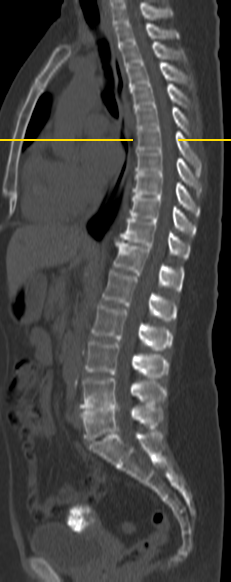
Sagittal CT along the spine; the yellow line, broken over the vertebra, marks the level of the next picture.
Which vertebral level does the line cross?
Level: T7.
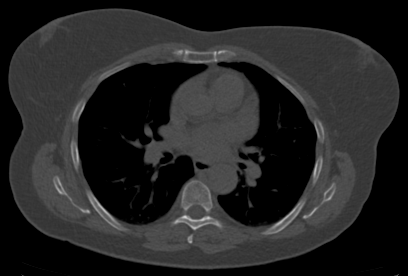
Transverse CT slice, bone window.
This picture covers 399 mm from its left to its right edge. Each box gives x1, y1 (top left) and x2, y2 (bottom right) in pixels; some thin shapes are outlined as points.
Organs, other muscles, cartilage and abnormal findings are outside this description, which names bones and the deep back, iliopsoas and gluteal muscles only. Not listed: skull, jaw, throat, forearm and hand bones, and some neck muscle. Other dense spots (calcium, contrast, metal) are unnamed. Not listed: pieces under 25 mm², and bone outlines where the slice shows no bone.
| Structure | Location |
|---|---|
| part of T6 | x1=188 y1=235 x2=193 y2=241 |
| T7 vertebra | x1=182 y1=181 x2=211 y2=212 and x1=171 y1=215 x2=225 y2=231 |
| left 4th rib | x1=277 y1=78 x2=304 y2=103 |
| left 5th rib | x1=314 y1=119 x2=324 y2=143 |
| left 6th rib | x1=312 y1=156 x2=322 y2=186 |
| left 7th rib | outline 302,201 304,203 298,214 282,229 271,234 262,234 272,225 281,221 |
| right 4th rib | x1=98 y1=64 x2=127 y2=80 |
| right 5th rib | x1=72 y1=101 x2=84 y2=121 |
| right 6th rib | x1=71 y1=141 x2=77 y2=170 |
| right 7th rib | outline 88,192 118,224 127,229 121,231 101,217 92,206 |
| sternum | x1=184 y1=50 x2=217 y2=62 |
| left scapula | x1=303 y1=184 x2=335 y2=218 |
| right scapula | x1=53 y1=177 x2=89 y2=213 |
| left deep back muscles | x1=197 y1=227 x2=237 y2=244 |
| right deep back muscles | x1=152 y1=225 x2=187 y2=244 |